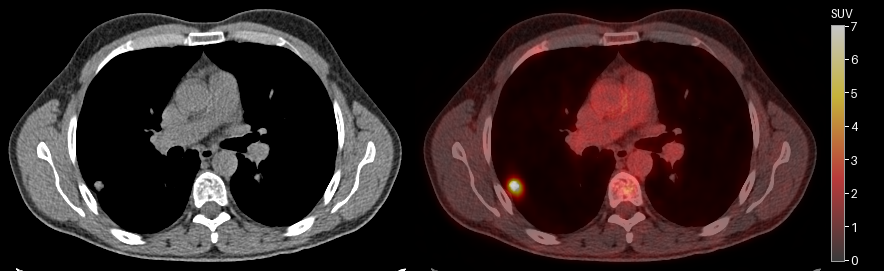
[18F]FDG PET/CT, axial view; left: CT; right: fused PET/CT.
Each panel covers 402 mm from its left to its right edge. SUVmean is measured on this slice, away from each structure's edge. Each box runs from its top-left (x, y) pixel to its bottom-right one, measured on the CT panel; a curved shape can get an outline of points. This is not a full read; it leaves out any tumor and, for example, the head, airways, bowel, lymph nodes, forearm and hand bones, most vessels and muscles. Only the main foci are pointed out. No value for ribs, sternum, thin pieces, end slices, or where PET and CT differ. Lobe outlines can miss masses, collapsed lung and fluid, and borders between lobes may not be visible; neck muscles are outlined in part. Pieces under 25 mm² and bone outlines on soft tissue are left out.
Thoracic level.
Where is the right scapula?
Outline (42, 142) (50, 153) (60, 189) (73, 205) (81, 209) (83, 215) (65, 200) (56, 186) (52, 166) (38, 155) (37, 148).
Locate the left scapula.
Outline (369, 142) (373, 144) (375, 150) (373, 159) (361, 167) (356, 189) (344, 203) (333, 210) (353, 188) (358, 165) (365, 155).
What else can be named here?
Right deep back muscles: (173, 225) to (209, 247); SUVmean 0.6
Vertebrae (parts of two levels): (193, 172) to (226, 207) and (193, 214) to (229, 230) and (212, 233) to (217, 242); SUVmean 2.5
Aorta: (176, 85) to (208, 111) and (212, 149) to (237, 176); SUVmean 2.0
Right upper lobe: (76, 46) to (202, 188); SUVmean 0.5
Left lower lobe: (230, 154) to (332, 225); SUVmean 0.5
Pulmonary artery: outline (223, 71) (229, 72) (237, 82) (237, 107) (231, 115) (191, 144) (161, 147) (158, 139) (164, 131) (203, 115) (210, 101) (209, 77) and (252, 143) to (269, 161); SUVmean 2.0
Sternum: (187, 31) to (223, 45)
Left deep back muscles: (219, 223) to (254, 247); SUVmean 0.8
Left ribs: (278, 39) to (300, 56) and (335, 103) to (343, 147) and (324, 172) to (339, 204) and (284, 219) to (312, 235)
Right ribs: (96, 42) to (132, 73) and (69, 117) to (75, 164) and (81, 186) to (97, 213) and (113, 231) to (145, 244)
Left upper lobe: (204, 42) to (337, 170); SUVmean 0.4
Right lower lobe: (96, 151) to (198, 233); SUVmean 0.5 away from the focus
A focus of increased uptake lies at the edge of the right lower lobe, at (93, 179) to (106, 194); peak above SUV 7, the top of the scale.